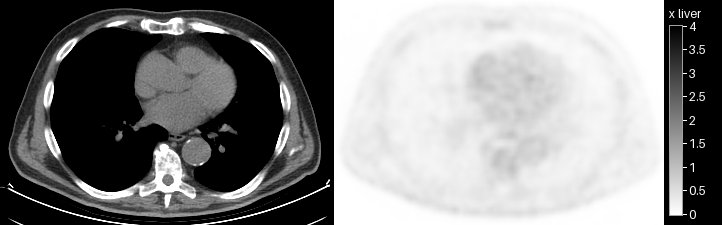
PET/CT with FDG, axial view; CT on the left, PET in inverted gray scale on the right.
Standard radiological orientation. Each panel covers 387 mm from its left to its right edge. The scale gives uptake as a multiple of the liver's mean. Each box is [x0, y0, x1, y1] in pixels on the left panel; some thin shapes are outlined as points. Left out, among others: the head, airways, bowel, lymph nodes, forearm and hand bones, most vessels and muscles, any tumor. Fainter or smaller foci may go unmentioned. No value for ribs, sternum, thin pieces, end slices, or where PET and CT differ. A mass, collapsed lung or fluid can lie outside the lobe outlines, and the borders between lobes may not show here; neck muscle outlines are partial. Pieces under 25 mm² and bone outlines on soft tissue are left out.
Chest.
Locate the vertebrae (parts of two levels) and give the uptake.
At [140, 145, 195, 197] and [165, 194, 170, 205]; about 0.8 x liver.
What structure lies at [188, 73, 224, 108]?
Left ventricle, about 0.7 x liver.
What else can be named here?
Right ribs: [56, 39, 75, 60] and [44, 83, 52, 107] and [45, 131, 60, 158] and outline 80,182 105,193 116,193 137,184 143,185 129,195 102,198 83,189 77,183
Right ventricle: [172, 45, 211, 74]; about 0.6 x liver
Aorta: [182, 137, 211, 166] and [147, 61, 175, 90] and [177, 75, 181, 82]; about 0.7 x liver
Right paraspinal muscles: [132, 194, 162, 207]; about 0.3 x liver
Left atrium: [147, 93, 203, 130]; about 0.7 x liver
Heart muscle: [188, 61, 236, 114]; about 0.7 x liver
Upper lobe of the left lung: outline 205,33 234,36 252,45 268,59 277,83 243,99 228,111 237,96 238,72 233,63 203,35; about 0.1 x liver
Right atrium: [134, 63, 152, 97]
Lower lobe of the right lung: [51, 106, 166, 190]; about 0.3 x liver
Lower lobe of the left lung: [194, 84, 282, 190]; about 0.3 x liver
Sternum: [147, 20, 175, 33]
Upper lobe of the right lung: [96, 27, 160, 51]
Left paraspinal muscles: [172, 194, 207, 208]; about 0.3 x liver
Middle lobe of the right lung: [51, 33, 142, 112]; about 0.2 x liver
Left ribs: [252, 41, 275, 62] and [280, 85, 289, 110] and [275, 126, 288, 154] and outline 260,174 262,178 259,183 246,194 234,198 221,198 211,194 226,194 241,189